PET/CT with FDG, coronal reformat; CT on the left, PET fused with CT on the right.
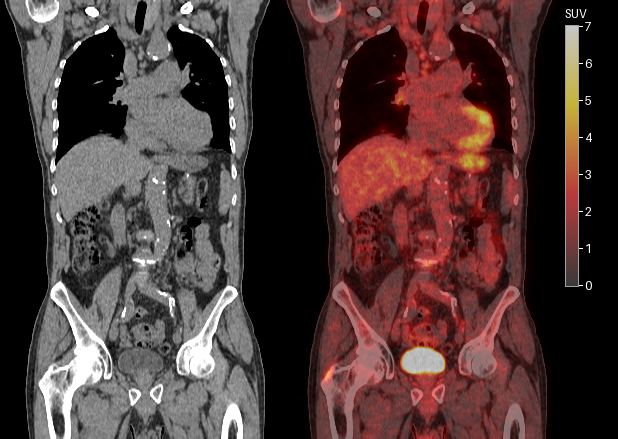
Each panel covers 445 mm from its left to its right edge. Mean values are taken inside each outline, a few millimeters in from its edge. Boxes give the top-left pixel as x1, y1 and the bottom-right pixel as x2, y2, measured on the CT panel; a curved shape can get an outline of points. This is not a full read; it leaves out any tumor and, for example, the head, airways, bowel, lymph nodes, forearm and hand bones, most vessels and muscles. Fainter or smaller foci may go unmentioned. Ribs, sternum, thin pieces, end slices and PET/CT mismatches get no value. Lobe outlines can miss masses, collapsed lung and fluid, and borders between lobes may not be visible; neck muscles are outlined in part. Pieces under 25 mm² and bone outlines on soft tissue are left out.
The plane lies in the middle of the trunk.
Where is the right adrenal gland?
At x1=122 y1=193 x2=126 y2=198.
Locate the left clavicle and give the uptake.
At x1=180 y1=2 x2=192 y2=14; SUVmean 0.7.
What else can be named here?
Right iliac artery: x1=121 y1=298 x2=131 y2=320
Left adrenal gland: x1=172 y1=189 x2=178 y2=205
Right iliac vein: x1=109 y1=308 x2=120 y2=340; SUVmean 1.6
Right femur: x1=38 y1=355 x2=101 y2=438; SUVmean 1.1
Left pubic bone: x1=149 y1=383 x2=162 y2=402; SUVmean 1.8
Left femur: x1=221 y1=401 x2=242 y2=438 and x1=190 y1=353 x2=214 y2=376; SUVmean 0.7
Left gluteus minimus: x1=217 y1=308 x2=233 y2=350; SUVmean 0.9
Right pubic bone: x1=129 y1=388 x2=140 y2=404; SUVmean 1.9
Right ilium and acetabulum: outline 57,281 62,283 73,309 84,324 99,340 103,341 111,360 109,378 104,378 104,366 99,365 94,359 76,357 74,352 76,340 73,328 69,324 66,313 55,303 50,294; SUVmean 1.3
Spleen: x1=218 y1=165 x2=230 y2=213
Left ilium and acetabulum: outline 226,285 234,287 237,294 223,306 218,315 216,327 211,336 209,352 195,355 190,362 188,372 180,374 176,369 176,358 181,345 188,340 192,340 201,331 210,313 217,305 219,296 226,288; SUVmean 1.4
Vertebra: x1=134 y1=259 x2=143 y2=264 and x1=146 y1=261 x2=153 y2=262
Right iliopsoas: x1=69 y1=268 x2=119 y2=337 and x1=73 y1=396 x2=77 y2=400; SUVmean 1.2
Liver: x1=55 y1=135 x2=128 y2=220 and x1=132 y1=156 x2=150 y2=177; SUVmean 2.6
Left ribs: x1=179 y1=24 x2=192 y2=33 and x1=205 y1=39 x2=212 y2=46 and x1=219 y1=58 x2=225 y2=67 and x1=226 y1=75 x2=230 y2=85 and x1=228 y1=98 x2=232 y2=110 and x1=229 y1=116 x2=234 y2=128 and x1=229 y1=139 x2=234 y2=153 and x1=232 y1=165 x2=236 y2=177 and x1=232 y1=193 x2=235 y2=203
Left upper lobe: x1=167 y1=26 x2=229 y2=149; SUVmean 0.5
Right upper lobe: x1=57 y1=28 x2=123 y2=102; SUVmean 0.4
Right common iliac vein: x1=124 y1=280 x2=134 y2=303; SUVmean 1.5
Right clavicle: x1=85 y1=6 x2=97 y2=16; SUVmean 0.6
Left ventricle: x1=167 y1=111 x2=204 y2=145; SUVmean 2.8
Left thyroid lobe: x1=143 y1=2 x2=157 y2=29; SUVmean 1.7
Left iliopsoas: x1=179 y1=289 x2=221 y2=339 and x1=210 y1=362 x2=225 y2=393; SUVmean 1.0
Left iliac vein: x1=138 y1=281 x2=167 y2=303 and x1=173 y1=330 x2=180 y2=342; SUVmean 1.7
Aorta: x1=148 y1=169 x2=170 y2=256 and x1=146 y1=39 x2=168 y2=57; SUVmean 1.8
Right lower lobe: x1=55 y1=107 x2=124 y2=162; SUVmean 0.5
Urinary bladder: x1=118 y1=351 x2=162 y2=372; peak above SUV 7, the top of the scale
Left atrium: x1=132 y1=98 x2=179 y2=138; SUVmean 1.9
Right gluteus minimus: x1=54 y1=308 x2=72 y2=357; SUVmean 0.8
Right gluteus medius: x1=37 y1=304 x2=58 y2=365; SUVmean 1.1
Right thyroid lobe: x1=126 y1=0 x2=134 y2=22; SUVmean 1.9
Stomach: x1=167 y1=156 x2=206 y2=172; SUVmean 3.7
Left iliac artery: outline 160,293 168,293 172,296 175,306 173,316 170,312 168,296 and x1=179 y1=325 x2=181 y2=331
Right atrium: x1=126 y1=120 x2=151 y2=145; SUVmean 1.6
Left gluteus medius: x1=230 y1=306 x2=248 y2=344; SUVmean 1.1
Inferior vena cava: x1=123 y1=137 x2=143 y2=196; SUVmean 2.4
Myocardium: outline 183,107 198,109 206,113 211,120 211,140 196,151 177,151 166,143 167,139 171,143 189,146 190,144 199,143 205,136 205,124 202,118 195,113 183,112; SUVmean 3.4
Pancreas: x1=180 y1=178 x2=194 y2=203; SUVmean 1.7
Portal and splenic vein: x1=177 y1=186 x2=183 y2=194
Right ribs: x1=95 y1=26 x2=107 y2=33 and x1=73 y1=41 x2=80 y2=50 and x1=60 y1=60 x2=65 y2=67 and x1=55 y1=79 x2=59 y2=87 and x1=52 y1=99 x2=56 y2=110 and x1=52 y1=120 x2=58 y2=130 and x1=52 y1=139 x2=56 y2=149 and x1=50 y1=159 x2=54 y2=170 and x1=52 y1=184 x2=56 y2=194 and x1=57 y1=214 x2=60 y2=220
Right humerus: x1=26 y1=0 x2=58 y2=22; SUVmean 0.6
Right middle lobe: x1=57 y1=94 x2=125 y2=117; SUVmean 0.5 outside the focus
Pulmonary artery: x1=124 y1=62 x2=178 y2=95; SUVmean 1.8
Left lower lobe: x1=223 y1=148 x2=230 y2=151 and x1=212 y1=146 x2=220 y2=147
Focal uptake at the edge of the right middle lobe, at x1=116 y1=98 x2=119 y2=104: peak SUV 4.1 in this picture.